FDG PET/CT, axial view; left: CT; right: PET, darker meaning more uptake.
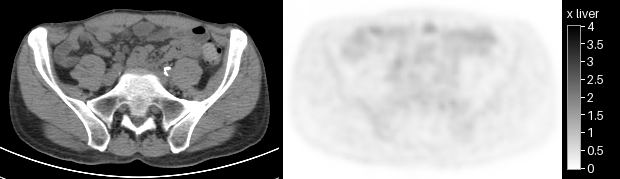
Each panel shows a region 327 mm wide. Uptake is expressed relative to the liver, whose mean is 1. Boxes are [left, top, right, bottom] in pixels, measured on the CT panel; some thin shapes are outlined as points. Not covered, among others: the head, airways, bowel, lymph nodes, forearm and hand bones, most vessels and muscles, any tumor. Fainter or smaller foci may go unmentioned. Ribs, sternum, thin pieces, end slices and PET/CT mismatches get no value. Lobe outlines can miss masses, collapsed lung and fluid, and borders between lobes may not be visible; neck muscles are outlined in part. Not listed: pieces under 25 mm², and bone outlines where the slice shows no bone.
The slice passes through the pelvis.
The left iliac artery is at [163, 67, 171, 76]. Right iliac artery: [111, 64, 120, 71]. The left iliac vein is at [155, 71, 167, 84]. The right iliac vein is at [103, 71, 115, 84]. The left deep back muscles are at [141, 133, 166, 155], mean uptake 0.3 times the liver's. Right deep back muscles [110, 129, 133, 154]: mean uptake 0.4 times the liver's. Left gluteus maximus [192, 129, 231, 149]: mean uptake 0.3 times the liver's. Right gluteus maximus, [41, 126, 85, 150], mean uptake 0.3 times the liver's. Left gluteus medius, outline 250,59 254,59 258,65 259,79 254,101 249,109 211,131 197,135 195,130 200,121 233,89, mean uptake 0.3 times the liver's. Right gluteus medius outline 21,65 25,65 40,85 82,123 84,131 81,135 66,132 28,106 18,76: mean uptake 0.3 times the liver's. Right gluteus minimus: [29, 53, 44, 84]. The left psoas is at [171, 59, 200, 89], mean uptake 0.3 times the liver's. Left iliacus outline 225,64 226,70 221,84 206,97 198,99 195,93 201,90: mean uptake 0.3 times the liver's. Right iliopsoas [56, 55, 105, 98]: mean uptake 0.4 times the liver's. The left ilium is at outline 234,29 246,36 236,75 199,117 190,133 188,145 173,152 168,141 172,128 191,111 193,101 206,100 225,78 230,56 231,31, mean uptake 0.5 times the liver's. Right ilium outline 38,28 45,29 49,68 57,86 67,96 84,103 104,125 109,138 103,150 89,145 84,123 38,70 28,41 30,33: mean uptake 0.5 times the liver's. The sacrum is at [87, 74, 191, 129] and [122, 116, 154, 134], mean uptake 0.7 times the liver's.